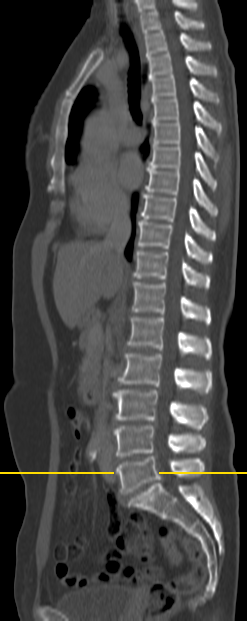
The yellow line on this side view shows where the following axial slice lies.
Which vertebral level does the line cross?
Level: L5.
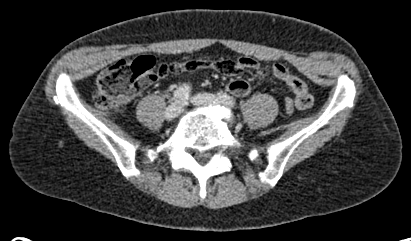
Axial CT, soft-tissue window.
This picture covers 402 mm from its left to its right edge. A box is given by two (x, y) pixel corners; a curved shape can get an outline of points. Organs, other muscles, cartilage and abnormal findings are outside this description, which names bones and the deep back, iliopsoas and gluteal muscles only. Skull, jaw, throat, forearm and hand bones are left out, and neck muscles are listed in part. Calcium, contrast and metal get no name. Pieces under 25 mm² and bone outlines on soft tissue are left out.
The L5 vertebra is at outline (211, 107) (224, 109) (225, 113) (216, 117) (239, 145) (222, 142) (204, 150) (189, 145) (182, 147) (182, 151) (200, 167) (207, 166) (216, 157) (229, 167) (229, 170) (206, 177) (205, 193) (200, 196) (199, 178) (189, 168) (176, 168) (179, 155) (171, 157) (157, 149) (173, 136) (183, 117) (203, 109) (209, 111). Left ilium at outline (340, 74) (346, 74) (353, 81) (352, 105) (337, 111) (290, 152) (275, 185) (271, 187) (262, 182) (259, 174) (270, 163) (268, 149) (309, 126) (327, 110). Right ilium at outline (62, 72) (70, 77) (73, 91) (85, 110) (117, 137) (133, 144) (133, 163) (139, 172) (136, 176) (126, 177) (105, 141) (87, 123) (54, 100) (57, 78). Sacrum at (148, 149)-(156, 160) and (248, 149)-(258, 159). Left deep back muscles at (210, 171)-(259, 205). The right deep back muscles are at (140, 164)-(198, 205). Left gluteus medius: outline (342, 109) (349, 112) (349, 119) (341, 133) (312, 156) (288, 166) (288, 160) (297, 147). Right gluteus medius: outline (63, 112) (81, 121) (101, 138) (112, 157) (106, 159) (74, 136) (63, 122). Left psoas at (240, 94)-(276, 125). Left iliacus: outline (328, 98) (326, 105) (309, 123) (284, 139) (277, 139) (288, 124) (318, 112). The right psoas is at (136, 95)-(165, 126). The right iliacus is at (100, 115)-(127, 136).